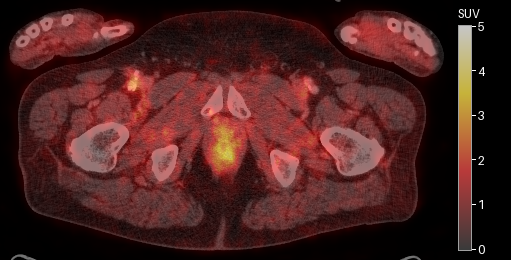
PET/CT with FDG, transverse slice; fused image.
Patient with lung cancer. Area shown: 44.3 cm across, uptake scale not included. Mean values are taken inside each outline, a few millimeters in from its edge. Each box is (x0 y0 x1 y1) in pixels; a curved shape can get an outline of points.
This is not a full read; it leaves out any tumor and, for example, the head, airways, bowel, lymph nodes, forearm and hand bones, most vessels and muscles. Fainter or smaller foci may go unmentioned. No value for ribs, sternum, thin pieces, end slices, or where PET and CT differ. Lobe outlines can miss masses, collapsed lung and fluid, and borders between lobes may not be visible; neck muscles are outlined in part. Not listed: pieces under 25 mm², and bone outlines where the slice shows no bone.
Pelvic level.
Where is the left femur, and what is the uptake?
At (320 126 382 175); SUVmean 0.8.
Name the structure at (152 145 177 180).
Right ischium, SUVmean 0.9.
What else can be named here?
Right femur: (69 122 128 172); SUVmean 0.7
Right iliopsoas: (98 91 128 117); SUVmean 1.1
Left pubic body: (227 85 250 119); SUVmean 1.1
Left ischium: (271 149 297 187); SUVmean 1.2
Left gluteus maximus: (246 177 385 228); SUVmean 0.7
Right pubic body: (201 85 222 116); SUVmean 1.2
Left iliopsoas: (320 97 345 122); SUVmean 0.8
Right gluteus maximus: (64 174 199 225); SUVmean 0.7